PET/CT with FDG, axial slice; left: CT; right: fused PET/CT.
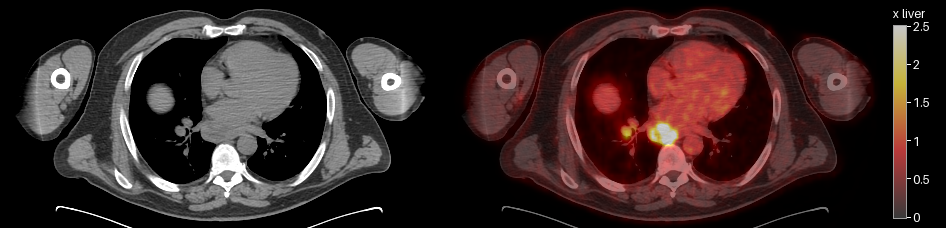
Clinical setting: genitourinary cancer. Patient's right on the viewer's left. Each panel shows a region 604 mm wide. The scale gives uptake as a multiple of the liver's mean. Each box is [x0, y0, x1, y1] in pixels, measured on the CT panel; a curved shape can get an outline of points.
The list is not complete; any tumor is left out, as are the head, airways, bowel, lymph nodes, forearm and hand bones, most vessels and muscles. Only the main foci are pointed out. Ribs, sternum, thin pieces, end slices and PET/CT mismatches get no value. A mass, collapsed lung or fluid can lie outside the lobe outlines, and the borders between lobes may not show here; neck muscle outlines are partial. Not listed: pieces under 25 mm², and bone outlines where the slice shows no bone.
Level of the lung bases and upper abdomen.
Liver at [150, 87, 170, 109]. Left lower lobe [247, 124, 323, 180]: mean uptake 0.3 times the liver's. Right lower lobe [130, 103, 214, 183] and [193, 110, 200, 122]: mean uptake 0.3 times the liver's. The right middle lobe is at [131, 38, 225, 113], mean uptake 0.2 times the liver's. Left upper lobe [268, 38, 325, 126]: mean uptake 0.2 times the liver's. Myocardium outline 278,54 288,55 295,60 299,67 299,83 288,106 277,115 266,116 262,111 277,105 290,88 292,77 290,67 284,61 279,61 259,81 244,78: mean uptake 0.9 times the liver's. Left atrium, [211, 96, 261, 135], mean uptake 0.9 times the liver's. The right atrium is at [200, 65, 224, 96], mean uptake 0.8 times the liver's. Left ventricle, [240, 62, 291, 110], mean uptake 0.9 times the liver's. Right ventricle, [223, 42, 277, 77], mean uptake 0.8 times the liver's. Aorta, [236, 134, 257, 154] and [223, 81, 236, 96], mean uptake 0.9 times the liver's. Left deep back muscles, [232, 184, 265, 198], mean uptake 0.4 times the liver's. The right deep back muscles are at [190, 186, 223, 201], mean uptake 0.4 times the liver's. Left humerus, [381, 73, 401, 90], mean uptake 0.3 times the liver's. The right humerus is at [51, 68, 70, 89], mean uptake 0.3 times the liver's. Right scapula: [115, 171, 130, 188]. Sternum at [208, 25, 240, 36]. The vertebrae (parts of three levels) are at [213, 145, 240, 173] and [233, 174, 237, 178] and [214, 177, 241, 190] and [225, 192, 228, 196], mean uptake 0.6 times the liver's. The right ribs are at outline 139,55 141,55 141,57 139,58 131,82 125,89 127,74 130,71 132,63 and outline 122,114 130,130 137,160 128,148 123,134 121,126 and [206, 171, 213, 182] and [150, 178, 178, 191]. The left ribs are at [302, 46, 322, 70] and [327, 90, 334, 123] and outline 323,144 322,156 314,169 299,183 290,185 300,177 and [240, 167, 262, 184].
Focal uptake in the chest, near the midline, next to the left atrium and the right lower lobe, at [203, 121, 231, 145]: peak over 2.5 x liver, where the scale ends. A focus of increased uptake lies in the lower chest or upper abdomen, right of the midline, at [177, 129, 184, 138]; peak uptake 1.9 times the liver's mean.